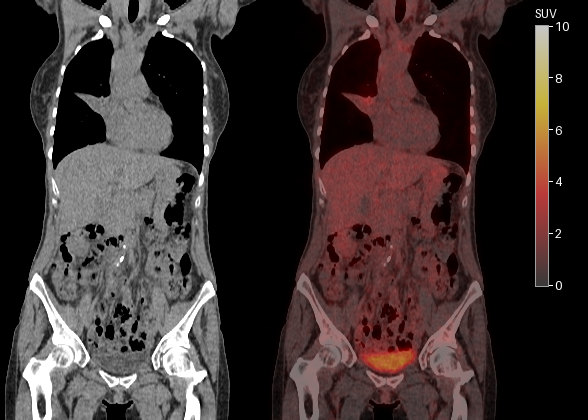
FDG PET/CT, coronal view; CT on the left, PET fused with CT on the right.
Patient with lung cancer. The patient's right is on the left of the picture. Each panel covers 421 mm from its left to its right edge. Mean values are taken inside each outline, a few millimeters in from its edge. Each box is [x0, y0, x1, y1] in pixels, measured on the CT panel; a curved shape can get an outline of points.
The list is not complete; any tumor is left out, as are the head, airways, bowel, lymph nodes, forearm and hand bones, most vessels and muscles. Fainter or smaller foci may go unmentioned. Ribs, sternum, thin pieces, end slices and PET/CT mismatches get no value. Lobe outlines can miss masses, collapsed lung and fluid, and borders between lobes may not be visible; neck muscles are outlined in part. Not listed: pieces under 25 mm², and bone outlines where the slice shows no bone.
The plane lies in the middle of the trunk.
| Structure | Location | Uptake |
|---|---|---|
| urinary bladder | [92, 352, 148, 372] | peak SUV 5.7 in this picture |
| gallbladder | [95, 201, 102, 220] | - |
| right kidney | [76, 240, 84, 248] | - |
| liver | [56, 142, 173, 233] | SUVmean 1.8 |
| left lower lobe | [162, 103, 202, 171] | SUVmean 0.4, well below the liver |
| right lower lobe | [52, 96, 105, 166] | SUVmean 0.4, well below the liver |
| right middle lobe | [76, 94, 85, 102] | - |
| left upper lobe | [142, 34, 202, 132] | SUVmean 0.4, well below the liver |
| right upper lobe | [59, 39, 112, 96] | SUVmean 0.6, well below the liver |
| pancreas | [106, 189, 153, 228] | SUVmean 1.5, below the liver |
| stomach | [153, 163, 180, 226] | SUVmean 1.8, similar to the liver |
| left thyroid lobe | [137, 0, 145, 20] | - |
| right thyroid lobe | [123, 0, 128, 16] | - |
| myocardium | outline 145,105 155,105 166,111 171,118 172,140 166,149 153,151 143,147 134,134 135,118 140,132 148,144 151,146 163,146 167,141 167,118 159,111 148,110 | SUVmean 1.1, below the liver |
| right atrium | [103, 96, 131, 140] | SUVmean 1.3, below the liver |
| left ventricle | [134, 107, 167, 145] | SUVmean 1.2, below the liver |
| right ventricle | [118, 120, 140, 147] | SUVmean 1.2, below the liver |
| aorta | [113, 52, 142, 111] and [124, 244, 129, 246] | SUVmean 1.3, below the liver |
| left common iliac artery | [129, 251, 133, 261] | - |
| right common iliac artery | [112, 249, 124, 267] | - |
| right iliac artery | [88, 298, 96, 314] | - |
| left external iliac vein | [153, 321, 157, 333] | - |
| right external iliac vein | [85, 313, 91, 329] | - |
| pulmonary artery | [132, 75, 149, 96] | SUVmean 1.3, below the liver |
| left gluteus medius | [204, 298, 215, 357] | SUVmean 0.6 |
| right gluteus medius | [17, 296, 33, 359] | SUVmean 0.6 |
| left gluteus minimus | [191, 311, 205, 359] | SUVmean 0.5 |
| right gluteus minimus | [31, 298, 49, 351] | SUVmean 0.6 |
| left iliopsoas | [151, 289, 196, 333] and [174, 382, 185, 398] | SUVmean 0.8 |
| right iliopsoas | [48, 292, 91, 333] and [52, 373, 63, 391] | SUVmean 0.9 |
| left ilium and acetabulum | outline 206,281 210,281 214,293 201,304 192,319 186,336 188,348 185,350 172,348 159,360 159,366 154,368 151,363 151,356 160,339 170,332 192,308 | SUVmean 1.1 |
| left pubic bone | [120, 373, 135, 387] | SUVmean 1.2 |
| right ilium and acetabulum | outline 34,274 40,277 44,290 58,316 81,341 89,358 86,365 78,365 73,361 73,351 71,355 68,348 57,346 52,342 54,330 45,306 38,294 31,290 29,286 | SUVmean 1.0 |
| right pubic bone | [99, 369, 117, 387] | SUVmean 1.2 |
| left clavicle | [157, 15, 168, 23] | - |
| right clavicle | [99, 15, 110, 27] | - |
| left femur | [162, 347, 205, 419] | SUVmean 0.7 |
| right femur | [23, 345, 72, 419] | SUVmean 0.6 |
| right ribs | [92, 30, 102, 40] and [75, 47, 80, 53] and [61, 66, 64, 74] and [57, 88, 59, 96] and [52, 109, 56, 117] and [50, 127, 53, 136] and [48, 148, 51, 158] and [52, 180, 58, 194] and [52, 199, 56, 203] | - |
| left ribs | [162, 32, 172, 38] and [186, 43, 192, 50] and [201, 62, 204, 70] and [203, 84, 206, 95] and [202, 107, 205, 115] and [204, 126, 208, 134] and [204, 144, 208, 155] and [198, 172, 202, 185] and [195, 197, 199, 205] | - |
There is a focus of increased uptake in the chest, right of the midline, next to the right upper lobe (peak SUV 3.0 in this picture), at [96, 97, 103, 102].